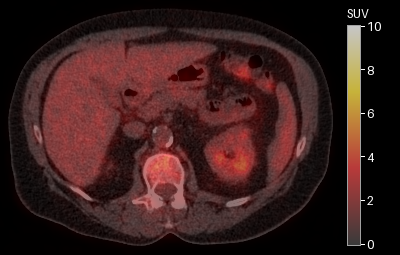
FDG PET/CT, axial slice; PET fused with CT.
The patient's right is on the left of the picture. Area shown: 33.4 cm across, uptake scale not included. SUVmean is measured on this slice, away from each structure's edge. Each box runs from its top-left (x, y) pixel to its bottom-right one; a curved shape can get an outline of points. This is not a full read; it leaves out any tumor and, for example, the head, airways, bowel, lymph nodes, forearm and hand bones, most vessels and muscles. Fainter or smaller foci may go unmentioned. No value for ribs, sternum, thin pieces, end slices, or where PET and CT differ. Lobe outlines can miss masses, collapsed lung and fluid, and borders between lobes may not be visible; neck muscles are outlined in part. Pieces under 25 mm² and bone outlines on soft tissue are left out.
Abdominal level.
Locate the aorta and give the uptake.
At (153, 125) to (172, 146); SUVmean about 1.6, below the liver.
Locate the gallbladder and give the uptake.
At (94, 79) to (121, 106); SUVmean about 1.7, similar to the liver.
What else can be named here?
Inferior vena cava: (123, 121) to (144, 137); SUVmean about 1.4, below the liver
Left psoas: (190, 173) to (195, 186)
Right rib: (74, 188) to (89, 198)
Spleen: (267, 82) to (296, 181); SUVmean about 2.0, similar to the liver
Right deep back muscles: (100, 205) to (162, 234); SUVmean about 0.8
Liver: (42, 39) to (216, 184); SUVmean about 2.0
Pancreas: (140, 88) to (204, 118); SUVmean about 1.6, below the liver
Vertebrae (parts of two levels): (133, 153) to (185, 209) and (154, 201) to (161, 206) and (171, 201) to (179, 208); SUVmean about 3.3
Left deep back muscles: (176, 201) to (232, 232); SUVmean about 0.7
Stomach: (143, 62) to (207, 89); SUVmean about 1.6, below the liver
Left kidney: (203, 125) to (255, 181); SUVmean about 2.8, above the liver
Right psoas: (133, 170) to (141, 191)
Left ribs: (297, 136) to (306, 155) and (228, 198) to (245, 206)
Increased uptake in or close to the left kidney lies at (234, 156) to (245, 170); peak SUV 4.5 in this picture.